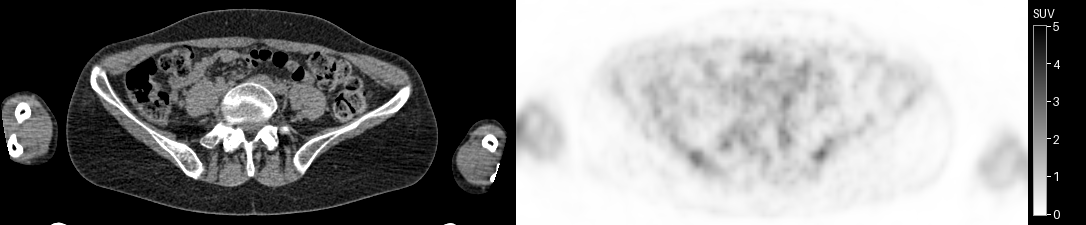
[18F]FDG PET/CT, axial view; left: CT; right: PET, darker meaning more uptake.
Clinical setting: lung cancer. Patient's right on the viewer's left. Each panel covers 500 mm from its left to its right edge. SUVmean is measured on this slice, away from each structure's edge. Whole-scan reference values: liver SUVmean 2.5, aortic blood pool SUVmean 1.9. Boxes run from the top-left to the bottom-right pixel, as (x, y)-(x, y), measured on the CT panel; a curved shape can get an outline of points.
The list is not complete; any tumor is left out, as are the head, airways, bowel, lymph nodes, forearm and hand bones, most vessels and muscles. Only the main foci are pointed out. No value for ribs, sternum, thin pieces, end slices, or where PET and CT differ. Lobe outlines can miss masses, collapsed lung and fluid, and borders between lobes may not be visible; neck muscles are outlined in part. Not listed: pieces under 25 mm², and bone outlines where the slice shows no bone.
Pelvic level.
Left iliac artery: (277, 81)-(287, 94). Right iliac artery at (215, 76)-(223, 83). Left iliac vein at (254, 75)-(277, 92). Right iliac vein at (217, 83)-(228, 94). Left deep back muscles (257, 152)-(293, 185): SUVmean 0.8. Right deep back muscles, (206, 152)-(245, 185), SUVmean 0.7. Left gluteus medius at (352, 118)-(382, 134). The right gluteus medius is at outline (104, 104) (110, 104) (145, 130) (158, 146) (170, 153) (171, 159) (166, 159) (126, 131) (106, 111), SUVmean 0.7. Left psoas (286, 84)-(323, 117): SUVmean 1.0. Right psoas (184, 80)-(219, 115): SUVmean 1.0. Right iliacus at (157, 129)-(173, 137). Left ilium, outline (406, 86) (410, 86) (407, 100) (396, 111) (378, 115) (337, 135) (314, 155) (302, 174) (298, 171) (294, 156) (304, 144) (348, 126) (366, 113) (384, 106), SUVmean 1.6. Right ilium outline (94, 66) (100, 66) (105, 72) (117, 99) (141, 123) (193, 150) (203, 169) (196, 179) (183, 171) (174, 156) (150, 132) (92, 88): SUVmean 1.5. The sacrum is at (203, 109)-(242, 148) and (262, 125)-(287, 143) and (248, 163)-(253, 175), SUVmean 1.6. Vertebra (224, 83)-(276, 115) and (261, 135)-(275, 149) and (232, 136)-(243, 147): SUVmean 1.5.